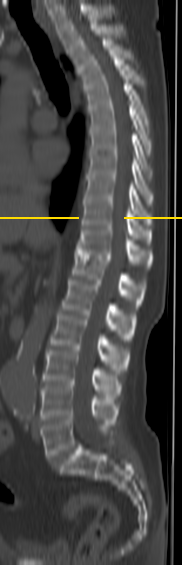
Sagittal CT along the spine; the yellow line, broken over the vertebra, marks the level of the next picture.
The line crosses the T10 vertebral body.
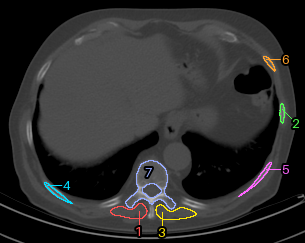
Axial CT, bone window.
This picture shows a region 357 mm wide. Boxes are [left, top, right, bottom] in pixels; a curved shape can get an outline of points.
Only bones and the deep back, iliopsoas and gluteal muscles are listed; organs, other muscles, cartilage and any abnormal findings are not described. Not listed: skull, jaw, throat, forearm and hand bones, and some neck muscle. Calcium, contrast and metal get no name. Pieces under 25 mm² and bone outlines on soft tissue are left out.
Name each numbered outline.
1: right deep back muscles
2: left 8th rib
3: left deep back muscles
4: right 9th rib
5: left 9th rib
6: left 7th rib
7: T10 vertebra
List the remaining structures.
Part of T9: [148, 205, 153, 218]
Left 10th rib: [181, 198, 205, 208]
Right 7th rib: [37, 61, 49, 81]
Right 8th rib: [27, 121, 32, 146]
Right 10th rib: [100, 197, 120, 207]